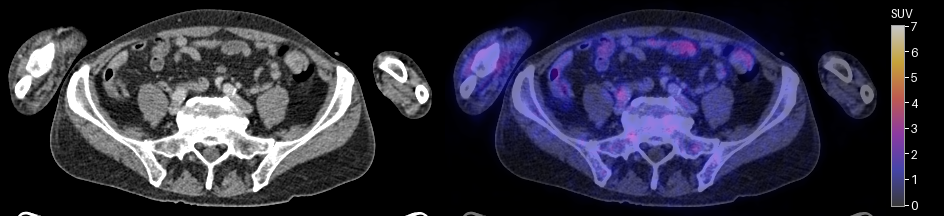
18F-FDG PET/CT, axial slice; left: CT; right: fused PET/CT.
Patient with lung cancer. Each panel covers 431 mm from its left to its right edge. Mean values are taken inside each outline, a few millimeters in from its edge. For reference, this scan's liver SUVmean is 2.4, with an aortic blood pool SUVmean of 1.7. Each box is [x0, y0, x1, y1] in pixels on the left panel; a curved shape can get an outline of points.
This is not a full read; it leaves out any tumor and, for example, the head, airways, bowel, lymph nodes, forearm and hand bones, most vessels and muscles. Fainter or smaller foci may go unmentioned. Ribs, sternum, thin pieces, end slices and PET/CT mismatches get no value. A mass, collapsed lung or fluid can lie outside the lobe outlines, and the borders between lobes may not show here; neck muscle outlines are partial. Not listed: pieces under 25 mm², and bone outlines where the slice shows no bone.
The slice passes through the pelvis.
[{"structure": "left iliac artery", "location": "[224, 83, 236, 93]"}, {"structure": "right iliac artery", "location": "[170, 88, 185, 101]"}, {"structure": "left iliac vein", "location": "[223, 88, 252, 113]"}, {"structure": "right iliac vein", "location": "[169, 102, 179, 114]"}, {"structure": "left paraspinal muscles", "location": "[217, 166, 248, 195]", "uptake": "mean SUV 0.7"}, {"structure": "right paraspinal muscles", "location": "[167, 163, 203, 193]", "uptake": "mean SUV 0.7"}, {"structure": "left gluteus medius", "location": "outline 354,103 359,108 359,118 345,142 283,175 275,175 278,166 289,155 336,125", "uptake": "mean SUV 0.8"}, {"structure": "right gluteus medius", "location": "outline 72,114 79,115 131,151 145,168 142,175 90,144 73,125", "uptake": "mean SUV 0.9"}, {"structure": "left psoas muscle", "location": "[257, 88, 286, 122]", "uptake": "mean SUV 1.1"}, {"structure": "left iliacus muscle", "location": "outline 330,83 333,83 333,96 319,121 299,136 283,138 281,132 284,129 306,125 312,121"}, {"structure": "right psoas muscle", "location": "[138, 85, 166, 121]", "uptake": "mean SUV 0.8"}, {"structure": "right iliacus muscle", "location": "[120, 128, 142, 138]"}, {"structure": "left iliac bone", "location": "outline 338,66 353,75 345,111 336,121 289,151 272,169 266,184 253,190 252,174 275,143 299,139 326,113 337,87", "uptake": "mean SUV 1.2"}, {"structure": "right iliac bone", "location": "outline 86,63 89,66 89,94 95,108 116,132 138,142 146,140 154,158 165,169 165,176 157,187 150,182 140,157 128,145 70,107 67,96 70,79", "uptake": "mean SUV 1.3"}, {"structure": "sacrum", "location": "[149, 114, 272, 176]", "uptake": "mean SUV 1.6"}, {"structure": "vertebra", "location": "[187, 97, 228, 105]"}]